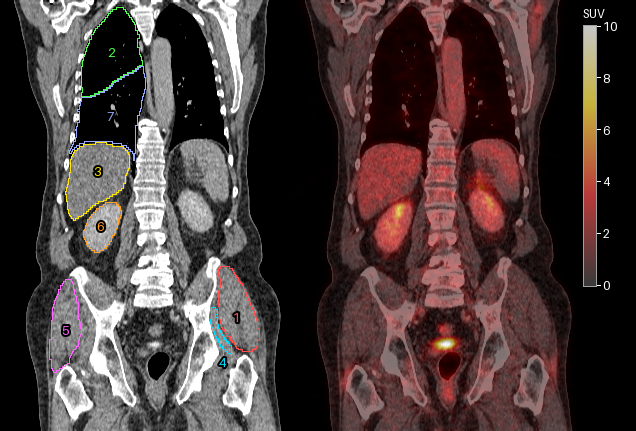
[18F]FDG PET/CT, coronal view; left: CT; right: fused PET/CT.
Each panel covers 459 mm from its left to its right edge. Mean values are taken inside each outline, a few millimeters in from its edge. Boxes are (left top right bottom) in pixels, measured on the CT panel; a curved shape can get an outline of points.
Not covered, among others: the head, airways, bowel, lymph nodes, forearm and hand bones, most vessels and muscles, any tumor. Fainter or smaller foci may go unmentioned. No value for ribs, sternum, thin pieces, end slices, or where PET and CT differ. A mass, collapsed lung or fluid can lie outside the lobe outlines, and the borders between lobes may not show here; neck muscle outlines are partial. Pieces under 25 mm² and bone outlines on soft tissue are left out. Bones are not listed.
The plane lies in the back part of the trunk.
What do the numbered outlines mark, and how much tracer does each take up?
1: left gluteus medius, mean SUV 0.9
2: upper lobe of the right lung, mean SUV 0.6
3: liver, mean SUV 2.5
4: left gluteus minimus, mean SUV 1.0
5: right gluteus medius, mean SUV 0.9
6: right kidney, mean SUV 3.8
7: lower lobe of the right lung, mean SUV 0.7
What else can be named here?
Left kidney: (177 189 212 231); mean SUV 3.4
Lower lobe of the left lung: (169 69 226 149); mean SUV 0.7
Upper lobe of the left lung: (155 4 212 80); mean SUV 0.5
Spleen: (180 139 228 200); mean SUV 2.1
Aorta: (151 37 173 130); mean SUV 2.2
Right gluteus minimus: (73 313 94 364); mean SUV 0.8
Left psoas muscle: (166 199 187 273); mean SUV 1.0
Left iliacus muscle: (190 275 207 299)
Right psoas muscle: (117 197 133 280); mean SUV 0.9
Right iliopsoas muscle: (88 277 111 306); mean SUV 0.8
On PET there is increased uptake at (184 180 203 209) and (203 212 206 215), in or next to the left kidney (highest among them: SUV up to 5.7 here). Increased uptake in or close to the right kidney lies at (93 219 107 235) and (101 202 114 220); highest among them: SUV up to 7.1 here.
Further areas of uptake in the abdomen or pelvis: (141 337 165 349); peak above the display maximum of SUV 10.